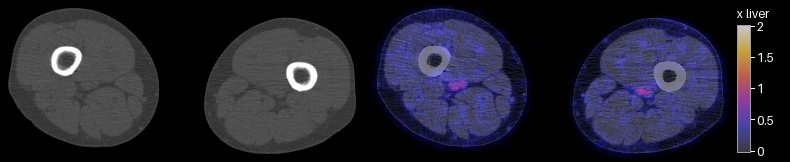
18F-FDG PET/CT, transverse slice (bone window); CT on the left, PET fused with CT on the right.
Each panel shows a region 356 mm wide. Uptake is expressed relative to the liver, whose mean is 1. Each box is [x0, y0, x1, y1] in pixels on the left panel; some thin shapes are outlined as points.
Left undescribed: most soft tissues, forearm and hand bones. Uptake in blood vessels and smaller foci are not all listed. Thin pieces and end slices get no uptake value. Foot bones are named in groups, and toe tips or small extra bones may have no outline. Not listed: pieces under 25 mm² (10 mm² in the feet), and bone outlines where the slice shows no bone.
The slice passes through the thighs.
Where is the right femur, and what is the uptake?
At [50, 45, 82, 76]; mean uptake 0.1 times the liver's.
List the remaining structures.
Left femur: [285, 61, 317, 91]; mean uptake 0.1 times the liver's